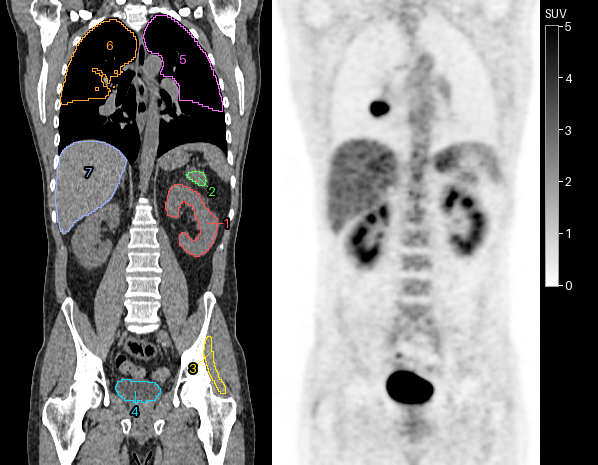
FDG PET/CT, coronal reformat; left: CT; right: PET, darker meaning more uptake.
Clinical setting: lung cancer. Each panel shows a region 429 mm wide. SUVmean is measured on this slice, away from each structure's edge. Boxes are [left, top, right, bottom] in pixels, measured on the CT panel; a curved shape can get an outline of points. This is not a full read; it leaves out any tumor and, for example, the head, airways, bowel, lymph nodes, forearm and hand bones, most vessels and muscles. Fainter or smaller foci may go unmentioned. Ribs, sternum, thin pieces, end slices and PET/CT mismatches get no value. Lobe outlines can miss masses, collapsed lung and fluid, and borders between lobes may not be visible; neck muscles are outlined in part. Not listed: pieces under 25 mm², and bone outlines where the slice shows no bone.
The plane lies in the middle of the trunk.
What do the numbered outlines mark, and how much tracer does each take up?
1: left kidney, SUVmean 3.6
2: pancreas, SUVmean 2.3
3: left gluteus minimus, SUVmean 0.6
4: urinary bladder, peak above SUV 5, the top of the scale
5: left upper lobe, SUVmean 0.4
6: right upper lobe, SUVmean 0.5
7: liver, SUVmean 2.9
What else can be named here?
Right adrenal gland: [118, 172, 124, 188]
Right kidney: [71, 202, 119, 267]; SUVmean 3.8
Left lower lobe: [157, 101, 225, 156] and [159, 75, 162, 78]; SUVmean 0.6
Right lower lobe: [59, 111, 138, 162] and [121, 88, 135, 121]; SUVmean 0.6
Right middle lobe: [59, 99, 104, 130]; SUVmean 0.4
Spleen: outline 195,142 211,144 220,150 227,165 227,179 222,179 212,170 209,163 203,158 201,151 184,149 183,151 171,153 171,150 183,144 194,144; SUVmean 2.0
Stomach: [160, 152, 188, 170]; SUVmean 3.4
Aorta: [139, 56, 161, 188]; SUVmean 2.2
Left iliac vein: [157, 330, 169, 346]
Pulmonary artery: [163, 81, 178, 100] and [111, 94, 114, 98]; SUVmean 2.0
Left gluteus medius: [210, 306, 237, 391]; SUVmean 0.6
Right gluteus medius: [38, 313, 66, 400]; SUVmean 0.6
Right gluteus minimus: outline 68,332 72,336 75,349 72,376 58,395 51,396 61,376; SUVmean 0.7
Left iliopsoas: [158, 229, 203, 350]; SUVmean 0.7
Right iliopsoas: [73, 234, 127, 355]; SUVmean 0.7
Left ilium and acetabulum: outline 206,291 211,292 214,298 202,345 202,361 209,381 208,383 203,383 202,381 188,383 182,391 178,392 178,404 174,406 174,392 179,378 179,371 181,370 181,354 191,346 195,337 200,333 205,316 204,294; SUVmean 0.9
Left inferior pubic (ischiopubic) ramus: [154, 420, 164, 434]; SUVmean 1.4
Right ilium and acetabulum: outline 67,296 70,296 72,300 72,321 78,335 89,350 101,360 103,380 105,381 105,389 108,396 106,406 104,404 104,396 102,393 101,395 98,387 95,387 92,383 77,383 73,378 77,365 76,347 73,334 61,308; SUVmean 0.9
Right inferior pubic (ischiopubic) ramus: [120, 418, 130, 434]; SUVmean 1.4
Sacrum: [128, 324, 156, 333]; SUVmean 1.7
Left clavicle: [179, 9, 188, 16]
Right clavicle: [79, 9, 90, 18]
Left femur: [181, 379, 235, 464]; SUVmean 0.7
Right femur: [42, 381, 100, 464]; SUVmean 0.7
Left humerus: [209, 0, 240, 20]; SUVmean 0.4
Right humerus: [31, 0, 60, 25]; SUVmean 0.5
Left scapula: [214, 19, 234, 42] and [235, 66, 243, 113] and [194, 6, 201, 18]; SUVmean 1.0
Right scapula: [37, 60, 47, 121] and [40, 19, 59, 51] and [70, 11, 77, 20]; SUVmean 1.0
Vertebrae (parts of 9 levels): [116, 0, 124, 3] and [142, 0, 150, 1] and [110, 2, 112, 5] and [145, 2, 150, 3] and [127, 6, 138, 8] and [125, 6, 145, 25] and [131, 26, 140, 31] and [139, 197, 147, 201] and [132, 206, 154, 222] and [128, 229, 158, 246] and [126, 253, 161, 271] and [125, 277, 160, 297] and [124, 300, 159, 321]; SUVmean 2.1
Right ribs: [115, 13, 123, 18] and [89, 19, 103, 27] and [73, 37, 80, 44] and [62, 64, 66, 74] and [57, 84, 61, 93] and [55, 99, 59, 110] and [54, 116, 58, 126] and [55, 135, 58, 145] and [54, 156, 58, 168] and [51, 178, 54, 190] and [52, 210, 55, 220]
Left ribs: [149, 7, 178, 20] and [189, 30, 197, 38] and [208, 54, 213, 65] and [218, 79, 222, 89] and [223, 97, 227, 108] and [225, 112, 229, 125] and [226, 131, 229, 141] and [228, 152, 231, 164] and [230, 174, 234, 186] and [228, 208, 232, 218]
On PET there is increased uptake at [114, 371, 160, 404], in or next to the urinary bladder (peak above SUV 5, the top of the scale). On PET there is increased uptake at [173, 191, 185, 205], [190, 199, 199, 205] and [201, 214, 208, 226], in or next to the left kidney (brightest of these: peak above SUV 5, the top of the scale). On PET there is increased uptake at [81, 227, 93, 245], [85, 247, 104, 261] and [95, 214, 102, 222], in or next to the right kidney (brightest of these: peak above SUV 5, the top of the scale).
There is a focus of increased uptake in the right lung field, in or next to the right lower lobe (peak above SUV 5, the top of the scale), at [98, 101, 116, 115].